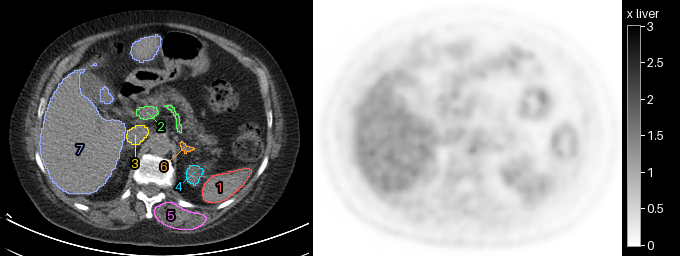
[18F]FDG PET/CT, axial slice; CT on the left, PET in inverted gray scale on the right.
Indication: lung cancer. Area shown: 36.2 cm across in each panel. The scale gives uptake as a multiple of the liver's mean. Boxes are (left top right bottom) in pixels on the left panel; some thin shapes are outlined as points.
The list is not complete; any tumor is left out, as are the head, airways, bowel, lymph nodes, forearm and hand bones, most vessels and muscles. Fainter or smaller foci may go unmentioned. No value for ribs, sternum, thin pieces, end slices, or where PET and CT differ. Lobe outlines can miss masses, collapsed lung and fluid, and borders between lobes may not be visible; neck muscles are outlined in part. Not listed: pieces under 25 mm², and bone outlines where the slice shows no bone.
Abdominal level.
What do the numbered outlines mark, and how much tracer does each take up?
1: spleen, mean uptake 0.8 times the liver's
2: portal and splenic vein
3: inferior vena cava, mean uptake 0.8 times the liver's
4: left kidney
5: left deep back muscles, mean uptake 0.4 times the liver's
6: left adrenal gland
7: liver, here 1.1 times the whole liver's mean
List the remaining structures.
Right adrenal gland: (123 145 134 150)
Gallbladder: (80 72 103 101); mean uptake 0.7 times the liver's
Pancreas: outline 162,88 174,88 184,97 203,132 215,137 216,144 211,147 216,148 215,153 211,153 206,145 193,136 186,135 186,130 182,127 185,115 171,100 157,108 150,103 149,97; mean uptake 0.5 times the liver's
Stomach: (132 31 208 88); mean uptake 0.4 times the liver's
Aorta: (150 134 170 155); mean uptake 0.9 times the liver's
Right deep back muscles: (93 201 143 224); mean uptake 0.4 times the liver's
Vertebrae (parts of two levels): (134 155 172 183) and (137 193 160 217)
Right ribs: (38 105 43 115) and (36 153 42 170) and (121 191 128 198) and (75 203 87 209)
Left ribs: (268 117 271 126) and (258 157 267 174) and (218 200 233 208) and (179 201 193 206)